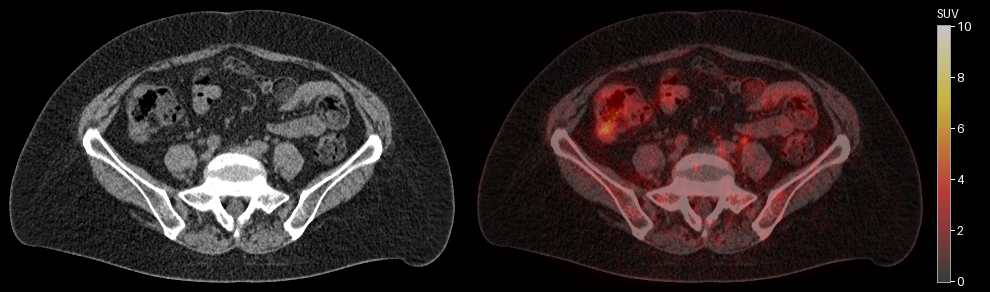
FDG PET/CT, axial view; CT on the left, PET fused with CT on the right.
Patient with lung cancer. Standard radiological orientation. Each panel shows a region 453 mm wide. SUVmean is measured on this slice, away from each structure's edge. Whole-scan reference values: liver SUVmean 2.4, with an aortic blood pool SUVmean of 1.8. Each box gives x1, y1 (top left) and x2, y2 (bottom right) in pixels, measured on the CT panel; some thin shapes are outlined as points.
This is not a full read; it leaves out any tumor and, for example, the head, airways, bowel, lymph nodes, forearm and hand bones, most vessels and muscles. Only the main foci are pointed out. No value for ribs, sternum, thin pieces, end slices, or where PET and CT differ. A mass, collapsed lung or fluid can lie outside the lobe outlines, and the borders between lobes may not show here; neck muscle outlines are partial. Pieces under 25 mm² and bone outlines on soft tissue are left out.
Pelvis.
Structures:
- Left iliac artery: x1=251 y1=141 x2=268 y2=152
- Right iliac artery: x1=206 y1=135 x2=219 y2=149
- Left iliac vein: x1=234 y1=145 x2=262 y2=158
- Right iliac vein: x1=200 y1=150 x2=211 y2=160
- Left deep back muscles: x1=243 y1=219 x2=282 y2=252; SUVmean 1.0
- Right deep back muscles: x1=186 y1=218 x2=230 y2=252; SUVmean 1.0
- Right gluteus maximus: x1=144 y1=221 x2=154 y2=227
- Left gluteus medius: x1=320 y1=165 x2=373 y2=212; SUVmean 0.7
- Right gluteus medius: outline 89,159 102,162 130,182 145,201 146,209 117,197 104,187 92,174 87,164; SUVmean 0.8
- Left psoas: x1=272 y1=144 x2=300 y2=175; SUVmean 1.4
- Right psoas: x1=166 y1=145 x2=194 y2=174; SUVmean 1.4
- Right iliacus: x1=134 y1=167 x2=159 y2=183
- Left ilium: outline 372,133 379,136 382,144 379,157 357,167 329,187 302,234 292,240 284,229 284,222 297,207 301,193 342,167; SUVmean 1.6
- Right ilium: outline 89,127 97,128 100,137 126,167 165,192 171,207 183,221 183,227 174,240 164,234 164,228 140,190 111,164 86,151 83,136; SUVmean 1.5
- Sacrum: x1=177 y1=175 x2=288 y2=235; SUVmean 1.5
- Vertebra: x1=209 y1=153 x2=259 y2=167
Further areas of uptake in the abdomen or pelvis: x1=131 y1=109 x2=148 y2=134; peak SUV 5.1 in this picture.